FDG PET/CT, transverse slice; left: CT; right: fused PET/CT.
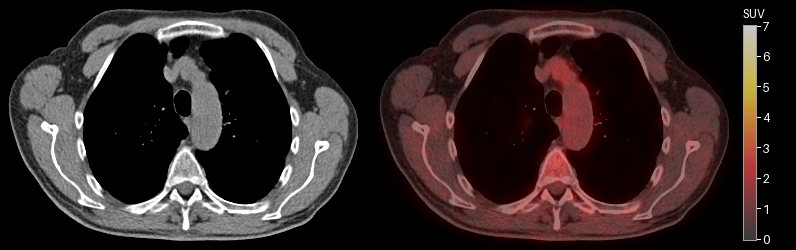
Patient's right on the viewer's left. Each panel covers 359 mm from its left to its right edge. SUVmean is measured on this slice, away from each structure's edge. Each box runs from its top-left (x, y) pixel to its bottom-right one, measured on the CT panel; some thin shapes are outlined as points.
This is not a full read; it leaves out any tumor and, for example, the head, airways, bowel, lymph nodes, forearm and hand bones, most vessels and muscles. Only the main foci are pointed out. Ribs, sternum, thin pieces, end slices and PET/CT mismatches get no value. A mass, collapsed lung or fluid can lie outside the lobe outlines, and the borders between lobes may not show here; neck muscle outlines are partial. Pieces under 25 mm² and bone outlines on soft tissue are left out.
The slice passes through the chest.
On this slice:
Left lower lobe: (196, 147) to (283, 203); SUVmean about 0.3
Right lower lobe: (110, 161) to (169, 201)
Left upper lobe: (201, 35) to (291, 161); SUVmean about 0.3
Right upper lobe: (84, 35) to (186, 191) and (172, 39) to (186, 55); SUVmean about 0.3
Aorta: (192, 84) to (221, 149); SUVmean about 1.5
Left deep back muscles: (190, 205) to (217, 223); SUVmean about 0.9
Right deep back muscles: (152, 205) to (180, 224); SUVmean about 1.1
Left scapula: outline (317, 141) (326, 141) (328, 146) (316, 156) (311, 179) (283, 204) (279, 217) (263, 218) (266, 212) (276, 211) (283, 201) (306, 181) (310, 174)
Right scapula: outline (43, 122) (57, 127) (53, 149) (60, 170) (84, 194) (103, 207) (79, 202) (78, 190) (60, 173) (53, 161) (52, 136) (42, 128)
Sternum: (159, 20) to (221, 37)
Vertebrae (parts of two levels): (167, 147) to (203, 184) and (170, 190) to (183, 203) and (189, 190) to (201, 203) and (204, 202) to (221, 212) and (153, 204) to (166, 211) and (182, 209) to (188, 229); SUVmean about 2.2
Right ribs: (93, 55) to (112, 89) and (76, 113) to (83, 127) and (78, 139) to (84, 160) and (87, 176) to (101, 195) and outline (167, 183) (170, 186) (169, 191) (145, 211) (133, 212) (127, 208) (142, 202) (146, 204) (158, 196)
Left ribs: (256, 39) to (277, 78) and (290, 108) to (297, 124) and (292, 138) to (297, 152) and (279, 167) to (291, 184) and outline (204, 181) (214, 194) (227, 202) (266, 202) (266, 206) (255, 212) (226, 210) (202, 190)